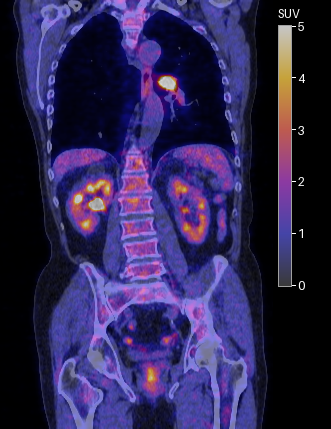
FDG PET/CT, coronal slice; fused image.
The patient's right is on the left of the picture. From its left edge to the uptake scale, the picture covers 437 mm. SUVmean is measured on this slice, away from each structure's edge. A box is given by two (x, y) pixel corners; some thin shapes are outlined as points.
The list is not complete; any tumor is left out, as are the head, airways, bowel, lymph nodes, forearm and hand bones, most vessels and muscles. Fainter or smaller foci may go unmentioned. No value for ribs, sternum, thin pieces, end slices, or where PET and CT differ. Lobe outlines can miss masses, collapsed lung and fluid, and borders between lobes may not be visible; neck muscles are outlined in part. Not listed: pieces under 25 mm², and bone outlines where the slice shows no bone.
The plane lies in the back part of the trunk.
| Structure | Location | Uptake |
|---|---|---|
| left kidney | (167, 176)-(208, 244) | SUVmean about 2.4, above the liver |
| right kidney | (65, 172)-(113, 235) | SUVmean about 2.7, above the liver |
| liver | (53, 148)-(104, 181) | SUVmean about 1.8 |
| left lower lobe | (152, 79)-(233, 166) and (152, 69)-(163, 80) | SUVmean about 0.3, well below the liver |
| right lower lobe | (51, 67)-(139, 162) | SUVmean about 0.3, well below the liver |
| left upper lobe | (144, 11)-(219, 80) | SUVmean about 0.3, well below the liver |
| right upper lobe | (54, 13)-(128, 87) | SUVmean about 0.3, well below the liver |
| pancreas | (192, 176)-(202, 186) | - |
| spleen | (173, 144)-(233, 190) | SUVmean about 1.8, similar to the liver |
| aorta | (138, 92)-(163, 147) and (139, 41)-(160, 65) | SUVmean about 1.1, below the liver |
| portal and splenic vein | (194, 170)-(196, 173) | - |
| pulmonary artery | (164, 79)-(176, 87) and (178, 88)-(182, 96) | no mean, as the focus overlaps it |
| left gluteus medius | (222, 268)-(251, 353) | SUVmean about 1.0 |
| right gluteus medius | (51, 270)-(89, 366) | SUVmean about 0.9 |
| left gluteus minimus | outline (209, 305) (218, 305) (221, 311) (224, 331) (236, 350) (235, 355) (230, 353) (225, 343) (220, 340) (211, 319) | SUVmean about 0.9 |
| right gluteus minimus | outline (89, 318) (92, 322) (92, 329) (89, 333) (89, 340) (87, 347) (85, 350) (85, 353) (81, 357) (76, 357) (76, 354) (82, 344) (82, 341) (89, 334) (87, 327) (87, 322) | - |
| left iliopsoas | outline (154, 195) (157, 195) (160, 200) (174, 232) (184, 260) (185, 273) (188, 275) (212, 275) (210, 282) (195, 291) (193, 295) (188, 293) (182, 279) (173, 271) (159, 243) (159, 230) (155, 224) (156, 210) (152, 203) | SUVmean about 0.9 |
| right psoas | (104, 199)-(120, 271) | SUVmean about 0.9 |
| left ilium and acetabulum | outline (214, 255) (221, 255) (226, 259) (224, 273) (210, 292) (210, 297) (207, 300) (212, 329) (221, 342) (219, 346) (204, 346) (197, 351) (192, 351) (191, 357) (198, 366) (195, 370) (190, 368) (184, 372) (185, 350) (191, 334) (191, 322) (185, 312) (185, 300) (187, 298) (194, 300) (203, 294) (213, 282) (215, 274) | SUVmean about 1.3 |
| left inferior pubic (ischiopubic) ramus and ischium | (168, 382)-(177, 398) | - |
| right ilium, acetabulum and ischium | outline (81, 262) (90, 262) (97, 274) (103, 279) (104, 299) (113, 317) (105, 326) (104, 332) (116, 354) (120, 376) (132, 390) (134, 395) (133, 402) (129, 400) (129, 395) (122, 389) (117, 380) (100, 372) (88, 357) (90, 343) (94, 334) (95, 300) (86, 274) (80, 267) | SUVmean about 1.1 |
| sacrum | (105, 281)-(181, 317) | SUVmean about 1.6 |
| left clavicle | (177, 0)-(185, 5) | - |
| right clavicle | (68, 0)-(80, 10) | - |
| left femur | (195, 343)-(246, 428) | SUVmean about 0.9 |
| right femur | (57, 358)-(102, 428) | SUVmean about 0.9 |
| left humerus | (208, 0)-(231, 6) | SUVmean about 0.6 |
| right scapula | outline (47, 2) (54, 2) (57, 6) (67, 4) (69, 6) (69, 14) (66, 18) (59, 18) (54, 21) (42, 37) (37, 79) (37, 89) (42, 101) (42, 108) (40, 108) (36, 87) (37, 64) (38, 49) (42, 36) (41, 24) (43, 19) (41, 9) | SUVmean about 0.8 |
| vertebrae (parts of 11 levels) | (107, 0)-(125, 8) and (127, 0)-(148, 14) and (122, 15)-(142, 29) and (125, 30)-(139, 42) and (127, 43)-(134, 48) and (128, 144)-(138, 153) and (123, 155)-(144, 171) and (120, 174)-(150, 192) and (118, 195)-(152, 214) and (120, 217)-(155, 239) and (123, 238)-(160, 261) and (119, 262)-(165, 280) | SUVmean about 2.0 |
| right ribs | (112, 11)-(121, 20) and (71, 24)-(81, 35) and (59, 45)-(64, 53) and (51, 62)-(57, 70) and (49, 75)-(53, 85) and (48, 90)-(53, 98) and (47, 105)-(52, 115) and (48, 120)-(52, 130) and (47, 141)-(50, 153) and (48, 169)-(52, 179) and (53, 197)-(57, 205) and (61, 223)-(63, 228) | - |
| left ribs | outline (156, 0) (158, 2) (161, 2) (164, 6) (171, 7) (172, 9) (177, 11) (176, 16) (175, 14) (164, 10) (163, 8) (159, 8) (158, 6) (152, 6) (153, 2) (155, 2) and (144, 13)-(147, 20) and (192, 26)-(205, 33) and (211, 43)-(217, 50) and (218, 60)-(224, 68) and (222, 77)-(227, 85) and (224, 92)-(229, 102) and (225, 111)-(231, 121) and (231, 131)-(236, 143) and (235, 155)-(238, 166) and (235, 182)-(240, 190) and (232, 208)-(236, 214) | - |
Increased uptake in or close to the left kidney lies at (183, 187)-(185, 190) and (200, 204)-(202, 207); highest among them: peak SUV 4.4 in this picture. Increased uptake in or close to the right kidney lies at (74, 195)-(81, 203), (87, 180)-(104, 190) and (88, 199)-(103, 209); brightest of these: peak over SUV 5, where the scale ends.
A focus of increased uptake lies at the edge of the pulmonary artery, at (157, 75)-(175, 91); peak over SUV 5, where the scale ends. A focus of increased uptake lies in the chest, left of the midline, at (145, 88)-(146, 91); peak SUV 2.7 in this picture.
There is also increased uptake at (148, 375)-(152, 379) (peak SUV 4.6 in this picture), outside the named organs.